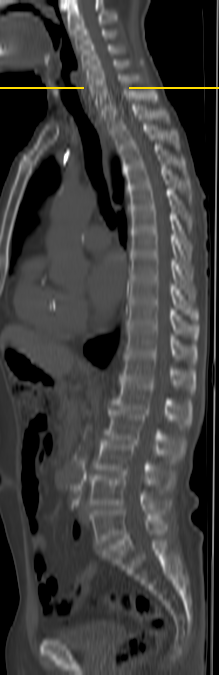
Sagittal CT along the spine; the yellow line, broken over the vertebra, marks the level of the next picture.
The slice is at C6.
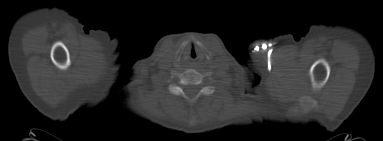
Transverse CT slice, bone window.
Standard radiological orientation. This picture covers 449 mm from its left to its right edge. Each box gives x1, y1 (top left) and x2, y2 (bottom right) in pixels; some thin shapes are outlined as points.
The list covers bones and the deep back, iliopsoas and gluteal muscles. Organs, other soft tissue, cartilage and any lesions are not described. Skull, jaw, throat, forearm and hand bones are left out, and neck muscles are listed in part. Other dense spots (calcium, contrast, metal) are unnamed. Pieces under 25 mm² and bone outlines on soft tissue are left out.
The C6 vertebra is at x1=167 y1=69 x2=210 y2=84 and x1=170 y1=90 x2=184 y2=96. The part of C7 is at x1=198 y1=86 x2=214 y2=95 and x1=169 y1=85 x2=182 y2=92. Left humerus at x1=309 y1=58 x2=329 y2=89. Right humerus: x1=50 y1=41 x2=69 y2=70. Left scapula: x1=302 y1=97 x2=315 y2=105. The left deep back muscles (part) are at x1=197 y1=100 x2=216 y2=118. The right deep back muscles (part) are at x1=161 y1=96 x2=184 y2=116.